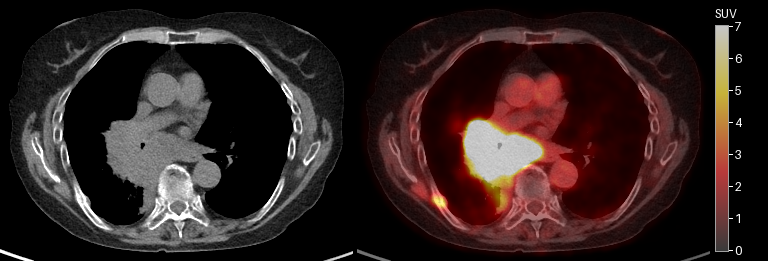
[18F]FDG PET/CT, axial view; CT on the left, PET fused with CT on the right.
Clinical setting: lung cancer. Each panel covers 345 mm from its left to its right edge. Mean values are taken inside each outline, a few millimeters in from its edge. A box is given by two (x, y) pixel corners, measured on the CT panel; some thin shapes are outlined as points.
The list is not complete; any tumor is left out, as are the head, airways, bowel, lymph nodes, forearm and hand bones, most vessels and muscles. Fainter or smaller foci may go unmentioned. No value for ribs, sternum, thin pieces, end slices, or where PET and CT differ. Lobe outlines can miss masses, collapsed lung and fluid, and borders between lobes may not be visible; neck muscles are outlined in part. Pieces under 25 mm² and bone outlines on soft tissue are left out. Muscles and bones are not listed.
Thoracic level.
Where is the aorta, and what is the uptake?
At (145, 72)-(176, 105) and (193, 159)-(221, 188); mean SUV 2.2.
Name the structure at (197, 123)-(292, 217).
Lower lobe of the left lung, mean SUV 0.7.
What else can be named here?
Pulmonary artery: (177, 73)-(203, 107) and (140, 112)-(171, 132); mean SUV 2.4
Middle lobe of the right lung: (65, 102)-(135, 151); mean SUV 1.0
Upper lobe of the left lung: (179, 45)-(290, 139); mean SUV 0.6
Lower lobe of the right lung: (69, 146)-(141, 223); mean SUV 0.9
Upper lobe of the right lung: (65, 42)-(165, 118); mean SUV 0.4
Increased uptake in the chest, right of the midline, next to the middle lobe of the right lung and the lower lobe of the right lung covers (106, 118)-(186, 204) (peak above the display maximum of SUV 7). Focal uptake at the edge of a right rib, at (77, 199)-(87, 205): SUV up to 5.4 here.